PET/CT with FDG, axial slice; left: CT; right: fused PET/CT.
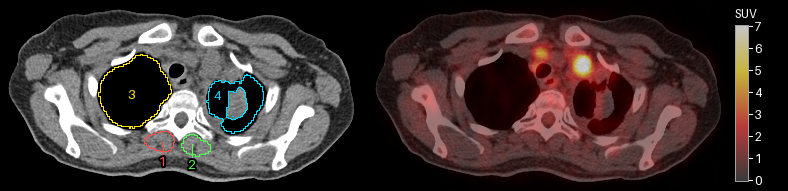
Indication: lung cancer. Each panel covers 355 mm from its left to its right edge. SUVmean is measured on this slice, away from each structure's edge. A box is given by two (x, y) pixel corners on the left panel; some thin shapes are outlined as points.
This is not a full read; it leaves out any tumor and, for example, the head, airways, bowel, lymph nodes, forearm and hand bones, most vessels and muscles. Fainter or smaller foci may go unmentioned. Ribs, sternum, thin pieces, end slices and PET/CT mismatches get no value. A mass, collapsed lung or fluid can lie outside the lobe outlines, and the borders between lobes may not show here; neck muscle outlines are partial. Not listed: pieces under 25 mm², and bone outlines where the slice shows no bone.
Chest.
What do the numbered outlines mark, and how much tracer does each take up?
1: right deep back muscles, SUVmean 0.9
2: left deep back muscles, SUVmean 0.8
3: right upper lobe, SUVmean 0.4
4: left upper lobe, SUVmean 0.8
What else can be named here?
Left clavicle: (197, 26)-(223, 45); SUVmean 1.4
Right clavicle: (137, 24)-(171, 44); SUVmean 1.5
Left scapula: outline (302, 103) (314, 112) (300, 122) (284, 153) (285, 164) (276, 169) (273, 160) (277, 148) (273, 144) (268, 146) (268, 141) (286, 130) (293, 112); SUVmean 0.9
Right scapula: outline (58, 83) (65, 87) (79, 118) (100, 134) (100, 137) (89, 135) (80, 125) (73, 125) (70, 131) (79, 149) (77, 156) (66, 149) (67, 137) (59, 124) (58, 107) (44, 95) (49, 87); SUVmean 1.3
Vertebrae (parts of two levels): (169, 91)-(197, 106) and outline (172, 109) (182, 109) (173, 117) (178, 129) (189, 122) (188, 112) (184, 111) (193, 111) (194, 120) (210, 134) (210, 139) (203, 139) (196, 131) (188, 131) (178, 137) (168, 128) (149, 130) (157, 121) (167, 120)
Right ribs: (112, 51)-(134, 65) and (89, 78)-(97, 96) and (145, 105)-(167, 128) and (104, 126)-(130, 134)
Left ribs: (231, 54)-(251, 73) and (264, 87)-(277, 111) and (197, 108)-(210, 127) and (228, 137)-(248, 145)
A focus of increased uptake lies in the chest, left of the midline, next to the left upper lobe, at (204, 52)-(227, 79); peak above SUV 7, the top of the scale. A focus of increased uptake lies in the chest, near the midline, next to the right upper lobe, at (165, 46)-(181, 70); peak SUV 4.6 in this picture.